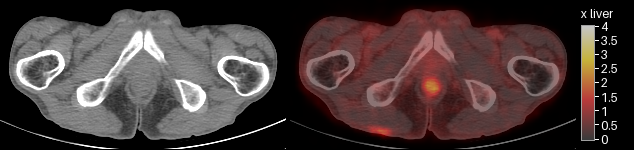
18F-FDG PET/CT, transverse slice; left: CT; right: fused PET/CT.
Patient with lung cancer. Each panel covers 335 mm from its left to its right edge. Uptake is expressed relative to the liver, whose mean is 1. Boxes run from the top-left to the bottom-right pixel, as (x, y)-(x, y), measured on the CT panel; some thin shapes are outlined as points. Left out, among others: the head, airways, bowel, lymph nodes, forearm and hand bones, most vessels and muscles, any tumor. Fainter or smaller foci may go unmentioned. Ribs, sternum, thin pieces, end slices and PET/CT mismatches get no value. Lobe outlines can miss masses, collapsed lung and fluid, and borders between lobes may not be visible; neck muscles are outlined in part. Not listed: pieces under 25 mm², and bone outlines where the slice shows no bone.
Pelvic level.
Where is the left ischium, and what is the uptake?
At (175, 79)-(205, 111); mean uptake 0.5 times the liver's.
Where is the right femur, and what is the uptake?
At (16, 50)-(64, 89); mean uptake 0.3 times the liver's.
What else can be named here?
Right ischium and pubic bone: outline (137, 31) (142, 34) (141, 47) (108, 83) (103, 99) (96, 105) (83, 106) (77, 99) (77, 89) (85, 83) (104, 78); mean uptake 0.5 times the liver's
Left iliopsoas: (214, 37)-(232, 52); mean uptake 0.3 times the liver's
Left femur: (217, 55)-(268, 95); mean uptake 0.2 times the liver's
Left gluteus maximus: (160, 98)-(242, 136); mean uptake 0.3 times the liver's
Right gluteus maximus: (41, 93)-(119, 134); mean uptake 0.4 times the liver's
Left pubic bone: (144, 30)-(165, 63); mean uptake 0.6 times the liver's
Right iliopsoas: (52, 32)-(71, 50); mean uptake 0.5 times the liver's
There is also increased uptake at (136, 82)-(146, 90) (peak uptake 2.3 times the liver's mean), outside the named organs.